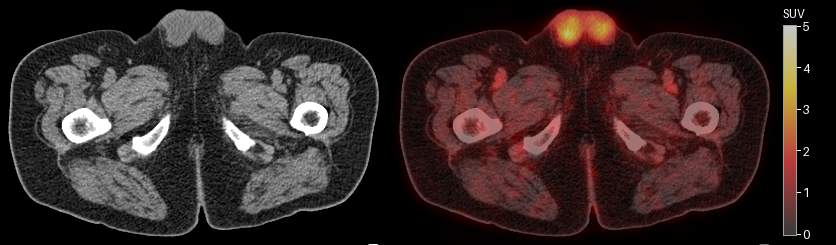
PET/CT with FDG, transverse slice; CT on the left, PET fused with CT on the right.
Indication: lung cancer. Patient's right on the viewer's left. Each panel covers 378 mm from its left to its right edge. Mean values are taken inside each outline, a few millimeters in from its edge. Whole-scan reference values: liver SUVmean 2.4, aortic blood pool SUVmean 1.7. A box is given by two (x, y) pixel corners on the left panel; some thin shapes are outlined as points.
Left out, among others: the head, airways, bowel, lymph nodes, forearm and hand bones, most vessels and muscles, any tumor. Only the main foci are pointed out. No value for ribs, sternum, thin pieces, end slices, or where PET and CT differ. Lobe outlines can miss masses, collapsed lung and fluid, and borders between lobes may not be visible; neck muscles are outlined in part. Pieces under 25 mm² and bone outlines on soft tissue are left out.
Pelvis.
Left gluteus maximus, (247, 150)-(324, 207), SUVmean 0.6. Right gluteus maximus, (65, 159)-(163, 217), SUVmean 0.6. Left inferior pubic (ischiopubic) ramus and ischium, (222, 117)-(254, 150), SUVmean 0.8. The right inferior pubic (ischiopubic) ramus and ischium are at (133, 114)-(169, 153), SUVmean 0.8. The left femur is at (290, 101)-(327, 134), SUVmean 0.8. The right femur is at (62, 108)-(110, 143), SUVmean 0.9.